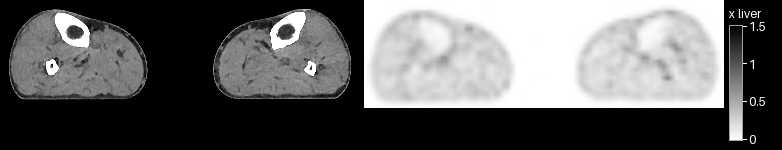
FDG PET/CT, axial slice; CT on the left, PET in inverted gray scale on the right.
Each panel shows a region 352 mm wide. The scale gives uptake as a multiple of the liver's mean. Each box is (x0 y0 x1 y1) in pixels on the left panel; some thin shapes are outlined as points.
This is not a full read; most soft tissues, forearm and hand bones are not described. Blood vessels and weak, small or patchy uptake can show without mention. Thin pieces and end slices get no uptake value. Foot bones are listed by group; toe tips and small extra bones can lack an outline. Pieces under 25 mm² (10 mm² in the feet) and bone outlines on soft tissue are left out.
The slice passes through the lower legs.
Anatomy and uptake:
Left fibula: (305 61 316 74)
Right fibula: (47 59 58 74)
Left tibia: (271 12 305 49); mean uptake 0.1 times the liver's
Right tibia: (54 12 90 48); mean uptake 0.1 times the liver's